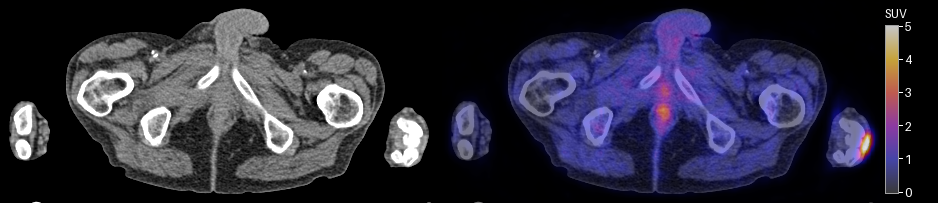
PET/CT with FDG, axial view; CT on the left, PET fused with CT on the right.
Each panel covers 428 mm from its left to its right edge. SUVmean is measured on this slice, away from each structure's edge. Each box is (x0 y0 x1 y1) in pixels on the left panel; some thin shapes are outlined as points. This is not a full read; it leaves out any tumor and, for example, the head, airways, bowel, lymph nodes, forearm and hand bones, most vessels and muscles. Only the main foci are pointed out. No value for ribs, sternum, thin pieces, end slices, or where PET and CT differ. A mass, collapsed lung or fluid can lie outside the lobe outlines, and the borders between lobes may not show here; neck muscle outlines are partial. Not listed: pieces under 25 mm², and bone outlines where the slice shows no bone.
Pelvic level.
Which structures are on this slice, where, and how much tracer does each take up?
Outlined structures:
- Left gluteus maximus: (239 135 342 179); mean SUV 0.7
- Right gluteus maximus: (107 124 191 176); mean SUV 0.8
- Left iliopsoas muscle: (315 81 325 88)
- Right iliopsoas muscle: (122 60 143 74)
- Left ischium and pubis: outline 233,66 251,87 266,113 291,129 291,143 280,153 267,145 262,118 239,91 232,76; mean SUV 0.9
- Right ischium: (141 107 171 145); mean SUV 1.1
- Right pubis: (195 66 218 89)
- Left femur: (317 84 362 127); mean SUV 0.6
- Right femur: (77 71 133 116); mean SUV 0.4
A focus of increased uptake lies in or next to an elbow, forearm or hand, at (420 136 427 153); peak above the display maximum of SUV 5.